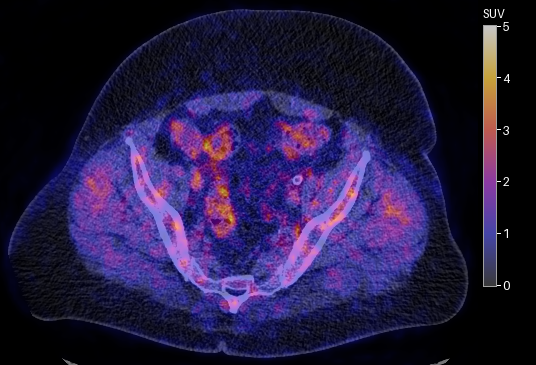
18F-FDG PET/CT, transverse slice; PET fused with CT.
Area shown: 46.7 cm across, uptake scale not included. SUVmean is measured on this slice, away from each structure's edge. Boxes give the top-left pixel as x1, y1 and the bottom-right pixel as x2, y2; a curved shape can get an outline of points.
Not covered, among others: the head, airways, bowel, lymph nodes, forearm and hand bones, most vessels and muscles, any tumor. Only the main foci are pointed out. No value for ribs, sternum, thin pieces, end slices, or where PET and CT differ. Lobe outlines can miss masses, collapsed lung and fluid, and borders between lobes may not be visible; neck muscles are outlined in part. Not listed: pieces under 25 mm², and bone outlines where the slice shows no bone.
Pelvic level.
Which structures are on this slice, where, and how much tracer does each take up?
On this slice:
- Left iliac artery: x1=292 y1=174 x2=302 y2=184
- Right iliac artery: x1=189 y1=165 x2=197 y2=173
- Left iliac vein: x1=286 y1=188 x2=299 y2=206
- Right iliac vein: x1=191 y1=174 x2=202 y2=190
- Left deep back muscles: x1=249 y1=301 x2=263 y2=312
- Left gluteus maximus: x1=277 y1=253 x2=411 y2=312; SUVmean 1.0
- Right gluteus maximus: x1=74 y1=228 x2=194 y2=309; SUVmean 1.1
- Left gluteus medius: x1=328 y1=176 x2=422 y2=258; SUVmean 1.6
- Right gluteus medius: x1=71 y1=154 x2=159 y2=250; SUVmean 1.7
- Left gluteus minimus: outline 371,165 379,168 385,176 373,203 353,226 344,232 335,232 335,227 357,201 363,174; SUVmean 1.1
- Right gluteus minimus: outline 120,148 126,154 134,190 153,217 151,227 134,215 118,187 114,153; SUVmean 1.2
- Left iliopsoas: x1=300 y1=150 x2=360 y2=215; SUVmean 1.5
- Right iliopsoas: x1=135 y1=137 x2=187 y2=206; SUVmean 1.2
- Left ilium: outline 363,151 368,151 370,158 350,210 331,228 305,270 293,283 286,284 283,267 295,242 309,220 322,213 340,195 357,169; SUVmean 1.9
- Right ilium: outline 127,137 133,142 157,192 179,214 191,259 183,273 175,266 154,216 138,195; SUVmean 1.8
- Sacrum: outline 192,259 209,279 220,281 250,274 255,285 270,281 277,267 282,265 285,284 270,295 249,295 236,312 232,312 220,293 203,292 189,280 186,273; SUVmean 1.4